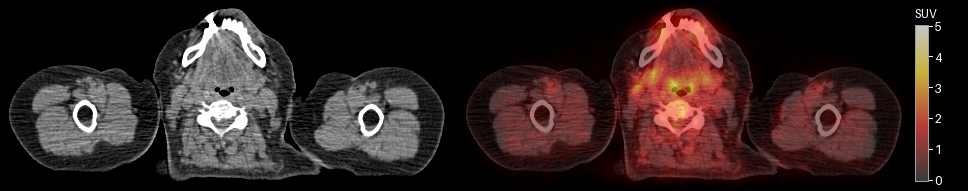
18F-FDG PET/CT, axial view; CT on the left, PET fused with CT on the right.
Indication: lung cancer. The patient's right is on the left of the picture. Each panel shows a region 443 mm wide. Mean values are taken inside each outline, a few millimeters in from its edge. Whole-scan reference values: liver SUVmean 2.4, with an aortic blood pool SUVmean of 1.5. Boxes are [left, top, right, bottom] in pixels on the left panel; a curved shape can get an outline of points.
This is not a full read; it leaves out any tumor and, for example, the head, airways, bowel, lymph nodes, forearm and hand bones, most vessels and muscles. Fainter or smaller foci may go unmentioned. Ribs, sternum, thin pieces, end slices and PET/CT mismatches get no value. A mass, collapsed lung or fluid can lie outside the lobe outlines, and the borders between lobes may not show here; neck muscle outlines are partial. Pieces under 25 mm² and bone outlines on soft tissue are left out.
Level of the middle cervical spine.
Anatomy and uptake:
- Left humerus: [358, 104, 383, 136]; SUVmean 0.6
- Right humerus: [73, 100, 96, 132]; SUVmean 0.6
- Cervical vertebrae (parts of two levels): outline 218,101 229,102 237,108 243,107 245,111 244,115 237,109 229,117 210,115 209,121 218,131 223,131 222,134 198,121 198,116 203,114 200,110 204,113 209,110 203,104 and [237, 115, 246, 121] and [227, 119, 246, 129]; SUVmean 2.5
A focus of increased uptake lies at the level of the middle of the neck, near the midline, in front of the spine, at [213, 82, 219, 91]; peak SUV 4.0 in this picture.